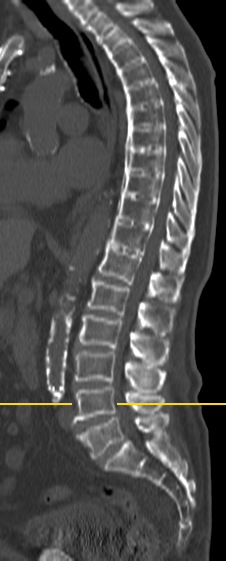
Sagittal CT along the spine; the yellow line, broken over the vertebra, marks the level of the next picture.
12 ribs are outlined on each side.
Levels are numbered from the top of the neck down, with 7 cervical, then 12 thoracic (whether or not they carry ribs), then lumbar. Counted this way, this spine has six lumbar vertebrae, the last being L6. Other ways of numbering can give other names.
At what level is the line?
The line runs through the body of L5.
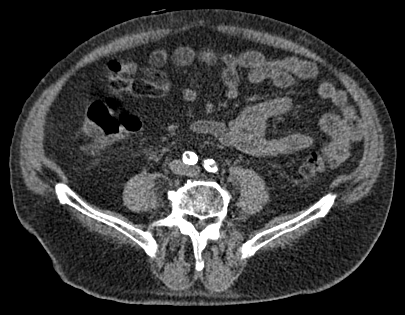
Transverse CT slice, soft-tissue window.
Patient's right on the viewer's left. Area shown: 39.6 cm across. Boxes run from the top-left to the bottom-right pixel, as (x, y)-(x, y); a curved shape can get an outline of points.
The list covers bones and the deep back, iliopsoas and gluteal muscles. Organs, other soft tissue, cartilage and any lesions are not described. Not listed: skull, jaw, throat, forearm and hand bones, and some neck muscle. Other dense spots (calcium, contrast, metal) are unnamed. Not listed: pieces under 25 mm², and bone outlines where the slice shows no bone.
L5 vertebra: (155, 181)-(228, 269). The left ilium is at outline (330, 193) (335, 196) (334, 203) (323, 217) (313, 218) (267, 241) (249, 257) (241, 258) (241, 248) (246, 242) (263, 231) (303, 215). Right ilium: outline (57, 184) (65, 185) (95, 212) (148, 233) (156, 244) (154, 257) (147, 255) (136, 241) (120, 230) (83, 214) (70, 204) (61, 203) (55, 192). The left deep back muscles are at (206, 239)-(236, 289). The right deep back muscles are at (159, 236)-(191, 287). Left gluteus medius: outline (314, 222) (319, 223) (318, 227) (293, 246) (268, 252) (265, 250) (266, 245) (274, 240) (295, 233). Right gluteus medius at outline (71, 211) (111, 226) (133, 240) (135, 247) (129, 249) (86, 229) (71, 218). Left psoas at (232, 168)-(265, 213). Right psoas: (123, 173)-(159, 210).